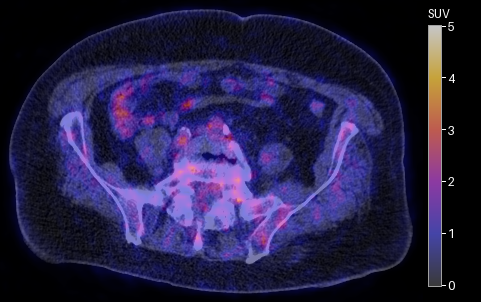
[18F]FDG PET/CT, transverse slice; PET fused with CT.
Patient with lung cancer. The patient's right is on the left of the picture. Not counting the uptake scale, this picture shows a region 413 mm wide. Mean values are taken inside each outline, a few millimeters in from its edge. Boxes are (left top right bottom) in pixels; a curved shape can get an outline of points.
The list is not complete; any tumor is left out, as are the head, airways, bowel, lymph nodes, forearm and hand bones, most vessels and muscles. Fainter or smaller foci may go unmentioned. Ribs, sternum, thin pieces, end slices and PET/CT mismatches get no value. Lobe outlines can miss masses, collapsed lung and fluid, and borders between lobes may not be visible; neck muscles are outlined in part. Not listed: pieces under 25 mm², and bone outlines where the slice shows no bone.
The slice passes through the pelvis.
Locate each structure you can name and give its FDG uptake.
Anatomy and uptake:
- Left iliac artery: (211 118 230 134)
- Right iliac artery: (179 127 188 137)
- Left iliac vein: (197 125 218 135)
- Right iliac vein: (174 133 187 147)
- Left paraspinal muscles: (208 232 242 260); mean SUV 0.8
- Right paraspinal muscles: (148 215 191 254); mean SUV 0.9
- Left gluteus maximus: (280 247 310 260)
- Left gluteus medius: outline 356,147 364,151 370,162 364,203 358,211 318,234 279,243 277,236 283,228 342,177 349,155; mean SUV 0.9
- Right gluteus medius: (57 145 121 223); mean SUV 0.9
- Left iliacus muscle: outline 329,125 335,127 336,141 328,174 304,197 286,200 279,192 279,185 307,182 311,178; mean SUV 0.8
- Left psoas muscle: (257 144 290 174); mean SUV 1.0
- Right psoas muscle: (137 128 168 167); mean SUV 0.8
- Right iliacus muscle: (97 164 127 184) and (88 136 91 146); mean SUV 0.8
- Left iliac bone: outline 343,121 355,125 356,132 345,145 333,180 288,216 271,236 267,254 248,263 249,236 279,204 279,199 286,205 299,204 331,174 332,156; mean SUV 1.5
- Right iliac bone: outline 74,110 81,111 85,149 99,174 115,187 137,191 142,202 144,225 141,244 126,240 125,218 120,208 69,143 60,122; mean SUV 1.2
- Sacrum: (239 195 278 220) and (138 188 165 206) and (209 202 234 221) and (175 199 185 204); mean SUV 1.5
- Vertebrae (parts of two levels): (229 142 241 154) and (157 158 250 198) and (179 204 191 224) and (214 216 227 227) and (208 221 218 227) and (194 236 201 249); mean SUV 1.6